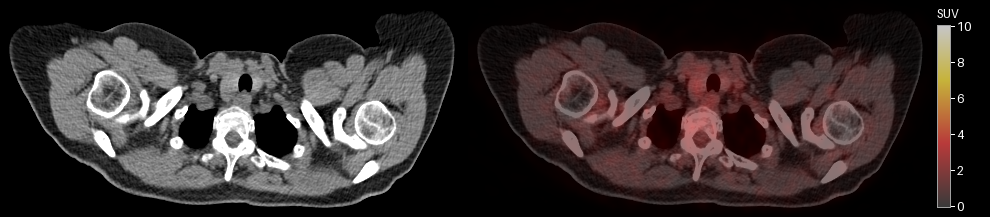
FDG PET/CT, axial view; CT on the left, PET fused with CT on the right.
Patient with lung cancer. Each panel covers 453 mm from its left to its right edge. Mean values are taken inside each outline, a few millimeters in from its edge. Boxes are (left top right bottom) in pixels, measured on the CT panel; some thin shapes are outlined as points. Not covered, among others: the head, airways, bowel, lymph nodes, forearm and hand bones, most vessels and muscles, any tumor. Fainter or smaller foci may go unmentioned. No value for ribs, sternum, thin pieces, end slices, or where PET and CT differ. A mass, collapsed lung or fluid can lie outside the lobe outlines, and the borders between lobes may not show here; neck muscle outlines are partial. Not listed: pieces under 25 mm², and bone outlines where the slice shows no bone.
The slice passes through the thoracic inlet.
Structures:
- Left upper lobe: (256 108 295 156); SUVmean 0.6
- Right upper lobe: (180 106 213 145); SUVmean 0.7
- Left thyroid lobe: (248 68 262 91)
- Right thyroid lobe: (221 67 241 91); SUVmean 2.1
- Left deep back muscles: (237 157 258 176); SUVmean 0.7
- Right deep back muscles: (200 151 225 173); SUVmean 1.0
- Left clavicle: outline 303,100 309,103 320,118 325,134 333,145 326,144 314,131 301,108; SUVmean 0.9
- Right clavicle: outline 179,86 181,94 174,105 152,124 143,125 156,104; SUVmean 0.6
- Left humerus: (355 100 396 145); SUVmean 0.5
- Right humerus: (87 70 129 118); SUVmean 0.6
- Left scapula: (332 109 369 149) and (354 161 379 182); SUVmean 0.8
- Right scapula: outline 143,90 149,99 149,114 142,123 131,121 120,124 111,119 121,112 136,113 143,104 141,97 and (93 130 113 156); SUVmean 1.1
- Vertebrae (parts of three levels): (217 106 250 121) and (213 120 252 179) and (251 155 264 167); SUVmean 1.8
- Right ribs: (176 106 187 117) and (171 137 182 148)
- Left ribs: (286 115 299 127) and (250 122 253 130) and (294 145 302 156) and (257 150 287 168)